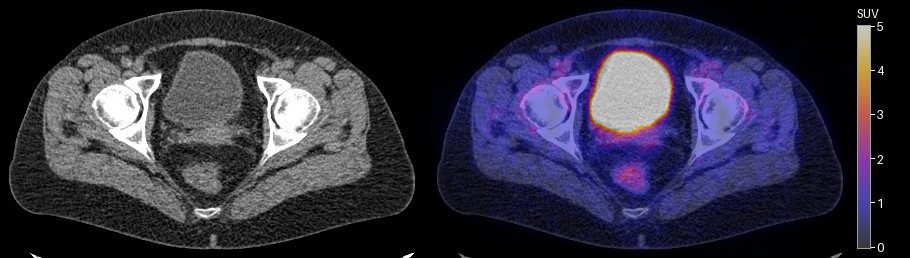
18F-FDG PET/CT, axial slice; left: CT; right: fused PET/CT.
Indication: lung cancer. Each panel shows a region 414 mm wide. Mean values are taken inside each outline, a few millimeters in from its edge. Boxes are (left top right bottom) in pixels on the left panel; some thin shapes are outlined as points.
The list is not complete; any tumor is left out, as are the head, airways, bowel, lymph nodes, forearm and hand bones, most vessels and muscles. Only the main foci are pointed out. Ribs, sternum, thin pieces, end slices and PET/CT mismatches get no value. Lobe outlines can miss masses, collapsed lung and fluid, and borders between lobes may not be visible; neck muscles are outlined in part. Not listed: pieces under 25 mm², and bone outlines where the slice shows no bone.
Pelvis.
Urinary bladder, (163 52 242 128), peak above SUV 5, the top of the scale. Left femoral artery at (283 58 294 68). The right femoral artery is at (121 58 131 66). The left external iliac or femoral vein is at (270 61 283 72). Right external iliac or femoral vein: (132 61 143 71). Left gluteus maximus outline 355,146 363,150 366,158 365,169 357,176 286,197 253,216 240,219 230,211 240,195 269,175 309,158: SUVmean 0.6. Right gluteus maximus outline 52,144 142,170 180,201 182,217 167,216 116,186 57,173 49,162: SUVmean 0.6. Left gluteus medius: (335 133 353 148) and (351 107 360 128). The right gluteus medius is at (43 90 77 143), SUVmean 0.9. Left gluteus minimus at outline 337,95 342,97 342,114 339,122 325,136 320,137 331,119. The right gluteus minimus is at outline 72,106 76,107 83,122 90,129 99,133 99,137 87,136 73,126 69,119. The left iliopsoas is at (290 63 323 83), SUVmean 0.9. Right iliopsoas, (92 61 120 79), SUVmean 0.9. Left hip bone around the acetabulum, outline 257,75 280,78 289,84 288,91 277,104 277,112 284,126 305,133 296,143 280,149 263,162 261,158 269,143 270,129 267,100 258,86, SUVmean 1.0. Right hip bone around the acetabulum, (109 73 160 157), SUVmean 1.1. Coccyx or lowest sacrum at (195 207 219 217). Left femur, (274 88 320 132), SUVmean 0.9. Right femur (92 84 139 129): SUVmean 0.9.